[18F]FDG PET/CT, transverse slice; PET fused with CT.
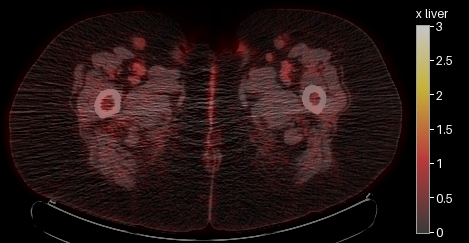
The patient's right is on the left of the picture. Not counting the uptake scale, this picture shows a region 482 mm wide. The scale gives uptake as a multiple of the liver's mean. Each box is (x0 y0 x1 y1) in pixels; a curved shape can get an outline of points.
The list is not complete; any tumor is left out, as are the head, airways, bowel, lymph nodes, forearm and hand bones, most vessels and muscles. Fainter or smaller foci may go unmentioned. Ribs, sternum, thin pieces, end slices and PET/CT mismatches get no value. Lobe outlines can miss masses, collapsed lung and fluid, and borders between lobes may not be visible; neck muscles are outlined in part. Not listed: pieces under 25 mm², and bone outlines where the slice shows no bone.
Upper thighs.
| Structure | Location | Uptake |
|---|---|---|
| left gluteus maximus | (300 127 327 175) | mean uptake 0.3 times the liver's |
| right gluteus maximus | (87 132 133 183) | mean uptake 0.3 times the liver's |
| left femur | (302 85 325 113) | mean uptake 0.4 times the liver's |
| right femur | (94 89 120 118) | mean uptake 0.6 times the liver's |